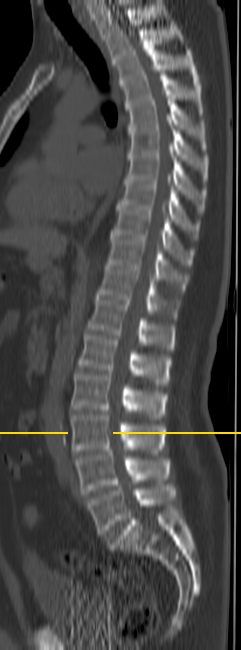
The yellow line on this side view shows where the following axial slice lies.
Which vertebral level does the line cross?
The line crosses the L3 vertebral body.
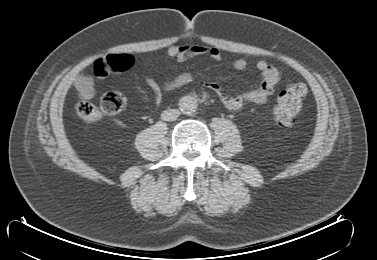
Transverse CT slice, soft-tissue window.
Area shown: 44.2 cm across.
Body composition at L3:
Subcutaneous fat: 386 cm², mean density -103 HU
Visceral fat: 221 cm²
Skeletal muscle: 194 cm², mean density 20 HU